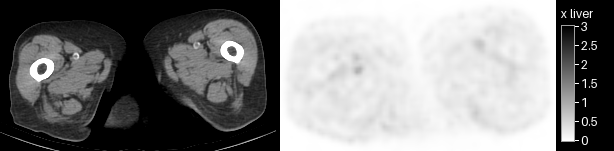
18F-FDG PET/CT, axial view; left: CT; right: PET, darker meaning more uptake.
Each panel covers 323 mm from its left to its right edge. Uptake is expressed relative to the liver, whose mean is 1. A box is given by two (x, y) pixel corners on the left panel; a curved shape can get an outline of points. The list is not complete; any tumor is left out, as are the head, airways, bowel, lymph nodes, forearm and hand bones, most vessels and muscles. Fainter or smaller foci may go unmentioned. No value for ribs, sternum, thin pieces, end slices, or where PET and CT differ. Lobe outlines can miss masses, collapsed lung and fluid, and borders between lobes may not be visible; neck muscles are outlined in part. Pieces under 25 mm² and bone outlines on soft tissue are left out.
Upper thighs.
| Structure | Location | Uptake |
|---|---|---|
| left femur | (220, 41)-(243, 62) | mean uptake 0.2 times the liver's |
| right femur | (30, 58)-(53, 81) | mean uptake 0.2 times the liver's |